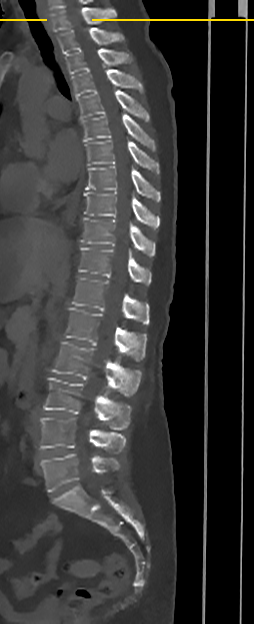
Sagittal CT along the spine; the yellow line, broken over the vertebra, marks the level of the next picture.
The line crosses the T1 vertebral body.
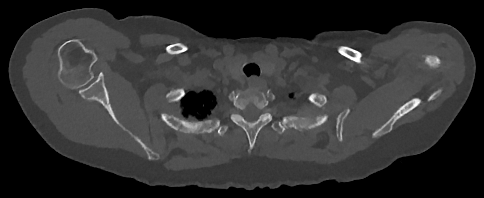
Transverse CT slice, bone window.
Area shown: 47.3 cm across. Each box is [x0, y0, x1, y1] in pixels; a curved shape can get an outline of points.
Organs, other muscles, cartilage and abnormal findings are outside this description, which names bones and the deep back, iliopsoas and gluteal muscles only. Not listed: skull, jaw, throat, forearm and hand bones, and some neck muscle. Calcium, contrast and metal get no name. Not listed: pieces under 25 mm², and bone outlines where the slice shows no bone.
[{"structure": "T1 vertebra", "location": "[234, 89, 267, 109] and outline 267,115 270,115 270,120 258,130 252,146 245,130 231,120 231,116 241,116 247,123 255,123 259,116"}, {"structure": "part of T2", "location": "[271, 121, 284, 132] and [217, 124, 229, 135]"}, {"structure": "left 1st rib", "location": "[310, 92, 327, 105]"}, {"structure": "left 2nd rib", "location": "[280, 115, 329, 129]"}, {"structure": "right 1st rib", "location": "[165, 87, 184, 102]"}, {"structure": "right 2nd rib", "location": "[159, 113, 220, 132]"}, {"structure": "left clavicle", "location": "[334, 43, 359, 61]"}, {"structure": "right clavicle", "location": "[168, 42, 191, 53]"}, {"structure": "left humerus", "location": "[412, 42, 445, 79]"}, {"structure": "right humerus", "location": "[57, 38, 95, 88]"}, {"structure": "left scapula", "location": "outline 410,100 419,102 413,110 395,120 388,133 377,139 371,139 371,135 397,108 and [338, 118, 346, 142]"}, {"structure": "right scapula", "location": "outline 99,72 104,78 116,120 141,140 156,159 149,159 139,144 117,127 101,105 83,99 79,89"}, {"structure": "left deep back muscles", "location": "[257, 129, 284, 152]"}, {"structure": "right deep back muscles", "location": "[214, 129, 246, 152]"}]